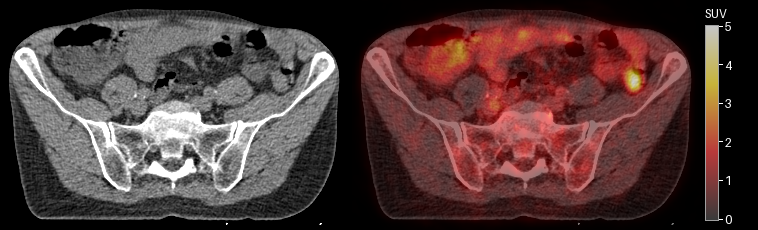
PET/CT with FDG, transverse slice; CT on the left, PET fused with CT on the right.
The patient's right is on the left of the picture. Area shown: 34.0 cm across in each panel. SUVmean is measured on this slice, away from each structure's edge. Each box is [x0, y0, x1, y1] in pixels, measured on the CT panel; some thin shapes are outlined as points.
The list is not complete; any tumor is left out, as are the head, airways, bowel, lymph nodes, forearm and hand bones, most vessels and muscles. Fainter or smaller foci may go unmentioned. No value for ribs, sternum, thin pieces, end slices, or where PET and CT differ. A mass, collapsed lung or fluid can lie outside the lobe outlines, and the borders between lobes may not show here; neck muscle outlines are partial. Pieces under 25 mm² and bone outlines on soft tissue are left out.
Pelvis.
[{"structure": "left iliac artery", "location": "[205, 87, 214, 98]"}, {"structure": "right iliac artery", "location": "[135, 87, 150, 98]"}, {"structure": "left iliac vein", "location": "[191, 96, 211, 111]", "uptake": "SUVmean 1.3"}, {"structure": "right iliac vein", "location": "[131, 99, 145, 115]"}, {"structure": "left deep back muscles", "location": "[180, 178, 213, 199]", "uptake": "SUVmean 0.7"}, {"structure": "right deep back muscles", "location": "[134, 178, 167, 199]", "uptake": "SUVmean 0.6"}, {"structure": "left gluteus maximus", "location": "[228, 153, 294, 199]", "uptake": "SUVmean 0.6"}, {"structure": "right gluteus maximus", "location": "outline 48,149 74,169 102,181 116,193 117,199 100,199 72,188 52,165 46,154", "uptake": "SUVmean 0.6"}, {"structure": "left gluteus medius", "location": "outline 328,79 331,79 333,89 310,131 299,142 272,155 261,168 249,168 249,155 260,132 290,115", "uptake": "SUVmean 0.6"}, {"structure": "right gluteus medius", "location": "outline 17,76 85,136 96,158 93,168 75,165 38,132 18,92", "uptake": "SUVmean 0.7"}, {"structure": "left iliopsoas", "location": "[215, 69, 307, 117]", "uptake": "SUVmean 0.6"}, {"structure": "right iliopsoas", "location": "[44, 70, 136, 118]", "uptake": "SUVmean 0.6"}, {"structure": "left ilium", "location": "outline 320,50 333,59 330,74 287,112 266,120 251,138 240,179 227,191 215,188 215,163 234,138 238,121 251,123 284,110 302,91 312,58", "uptake": "SUVmean 1.2"}, {"structure": "right ilium", "location": "outline 21,47 33,50 48,88 64,106 84,118 107,124 108,137 127,164 130,176 127,191 118,189 106,179 88,129 40,91 21,68 15,58", "uptake": "SUVmean 1.1"}, {"structure": "sacrum", "location": "[109, 110, 236, 188]", "uptake": "SUVmean 1.2"}]
There is increased uptake outside the named organs at [278, 74, 285, 86] (peak above SUV 5, the top of the scale).